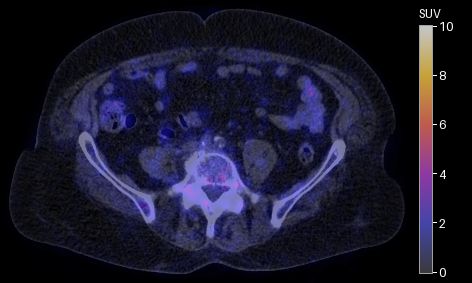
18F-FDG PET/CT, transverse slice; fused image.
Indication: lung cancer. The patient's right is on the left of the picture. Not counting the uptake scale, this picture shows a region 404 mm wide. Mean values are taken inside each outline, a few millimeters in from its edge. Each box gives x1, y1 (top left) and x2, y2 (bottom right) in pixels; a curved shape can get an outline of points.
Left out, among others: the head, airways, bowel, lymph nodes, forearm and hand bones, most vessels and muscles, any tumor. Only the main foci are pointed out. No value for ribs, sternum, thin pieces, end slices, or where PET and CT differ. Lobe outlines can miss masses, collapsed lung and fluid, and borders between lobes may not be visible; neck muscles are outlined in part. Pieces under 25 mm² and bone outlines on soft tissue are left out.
Level of the iliac crests.
Left common iliac artery: x1=213 y1=135 x2=226 y2=146. The right common iliac artery is at x1=201 y1=133 x2=211 y2=145. Left common iliac vein: x1=203 y1=144 x2=220 y2=151. Right common iliac vein: x1=183 y1=141 x2=197 y2=152. The left deep back muscles are at x1=218 y1=213 x2=268 y2=249, SUVmean 0.8. Right deep back muscles, x1=159 y1=204 x2=205 y2=248, SUVmean 0.7. Left gluteus medius outline 340,164 345,166 346,174 339,191 311,216 287,225 289,213 303,196: SUVmean 0.6. The right gluteus medius is at outline 76,153 80,153 107,183 132,201 138,212 135,219 96,199 81,185 75,174, SUVmean 0.8. The left psoas is at x1=243 y1=140 x2=274 y2=180, SUVmean 0.8. Right psoas, x1=141 y1=147 x2=175 y2=177, SUVmean 1.0. Right iliacus at x1=124 y1=176 x2=137 y2=186. Left ilium outline 337,139 342,139 345,145 338,164 296,201 278,228 273,227 271,218 276,201 289,197 316,176: SUVmean 1.4. The right ilium is at outline 82,131 90,135 98,157 114,177 130,188 150,195 153,206 150,224 145,222 134,201 90,164 79,145, SUVmean 1.6. The sacrum is at x1=251 y1=194 x2=258 y2=202. Vertebra x1=173 y1=152 x2=249 y2=236: SUVmean 2.1.